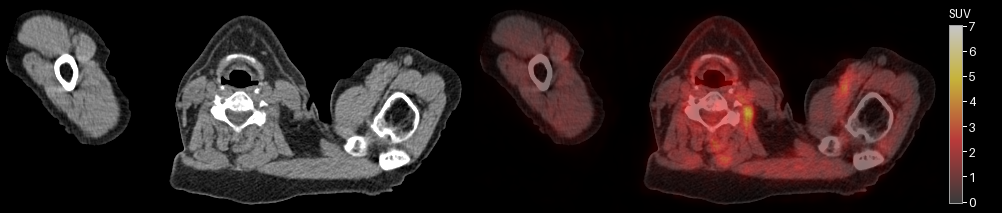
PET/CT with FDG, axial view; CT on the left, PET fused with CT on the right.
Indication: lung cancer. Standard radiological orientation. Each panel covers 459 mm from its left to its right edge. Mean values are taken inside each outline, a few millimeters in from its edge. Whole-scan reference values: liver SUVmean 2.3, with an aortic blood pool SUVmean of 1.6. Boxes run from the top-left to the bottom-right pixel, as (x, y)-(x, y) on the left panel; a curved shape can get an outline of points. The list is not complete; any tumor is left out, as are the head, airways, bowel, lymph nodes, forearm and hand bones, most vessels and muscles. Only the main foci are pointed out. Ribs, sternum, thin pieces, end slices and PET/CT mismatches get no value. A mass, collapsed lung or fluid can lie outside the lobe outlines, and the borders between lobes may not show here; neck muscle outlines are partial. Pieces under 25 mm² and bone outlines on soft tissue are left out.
Middle of the neck.
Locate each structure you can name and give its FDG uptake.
| Structure | Location | Uptake |
|---|---|---|
| left clavicle | (344, 137)-(368, 153) | mean SUV 0.7 |
| left humerus | (373, 92)-(418, 145) | mean SUV 0.4 |
| right humerus | (55, 53)-(77, 91) | mean SUV 0.5 |
| left scapula | (380, 143)-(408, 170) | mean SUV 0.8 |
| cervical vertebra | (211, 92)-(263, 131) | mean SUV 1.7 |
There is a focus of increased uptake in the middle of the neck, left of the midline, beside the spine (SUV up to 4.6 here), at (269, 106)-(278, 124).